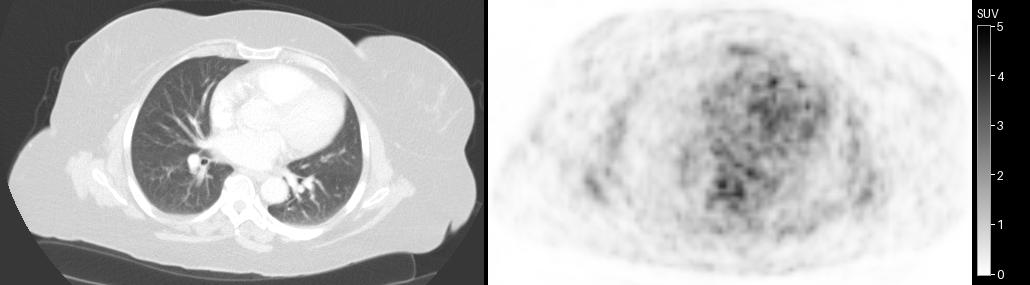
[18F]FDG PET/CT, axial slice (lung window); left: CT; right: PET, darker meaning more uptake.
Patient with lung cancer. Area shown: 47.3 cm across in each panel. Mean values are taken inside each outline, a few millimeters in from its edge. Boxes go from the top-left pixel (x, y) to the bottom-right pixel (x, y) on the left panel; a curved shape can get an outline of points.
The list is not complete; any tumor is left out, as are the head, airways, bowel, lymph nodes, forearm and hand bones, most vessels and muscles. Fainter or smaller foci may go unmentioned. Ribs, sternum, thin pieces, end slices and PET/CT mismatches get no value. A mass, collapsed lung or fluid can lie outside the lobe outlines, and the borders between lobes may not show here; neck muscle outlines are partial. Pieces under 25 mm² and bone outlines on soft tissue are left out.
The slice passes through the chest.
Anatomy and uptake:
Left lower lobe: (268, 165) to (360, 226); SUVmean 0.9
Right lower lobe: (131, 153) to (232, 215); SUVmean 0.7
Right middle lobe: (131, 56) to (247, 155); SUVmean 0.7
Left upper lobe: (288, 95) to (361, 174); SUVmean 0.9
Myocardium: outline (314, 87) (324, 88) (338, 96) (343, 105) (343, 118) (327, 143) (302, 154) (291, 151) (287, 142) (315, 138) (330, 118) (327, 102) (323, 98) (311, 98) (283, 120) (271, 112) (271, 105); SUVmean 2.1
Left atrium: (222, 130) to (283, 167); SUVmean 2.1
Right atrium: (211, 78) to (246, 126); SUVmean 1.8
Left ventricle: (267, 99) to (329, 141); SUVmean 2.2
Right ventricle: (238, 65) to (316, 104); SUVmean 2.0
Aorta: (261, 178) to (286, 203) and (237, 104) to (264, 129); SUVmean 1.8
Left deep back muscles: (242, 222) to (270, 241); SUVmean 1.1
Right deep back muscles: (199, 218) to (232, 235); SUVmean 1.3
Left scapula: (363, 188) to (387, 206)
Right scapula: (93, 169) to (125, 203)
Sternum: (239, 45) to (275, 58)
Vertebrae (parts of two levels): (222, 176) to (264, 228) and (224, 212) to (247, 226); SUVmean 3.1
Right ribs: (124, 108) to (136, 147) and (130, 181) to (155, 217) and (194, 192) to (226, 220)
Left ribs: (322, 65) to (337, 80) and (361, 124) to (367, 155) and (345, 182) to (364, 214) and outline (256, 198) (265, 211) (281, 224) (296, 230) (321, 231) (309, 238) (294, 238) (273, 231) (255, 206)